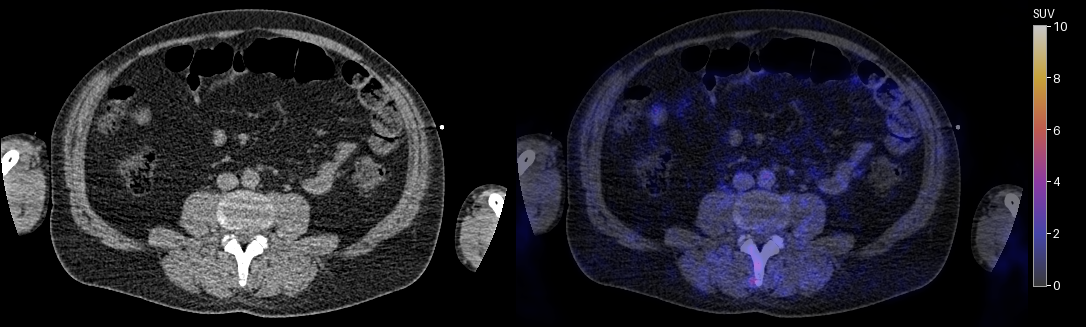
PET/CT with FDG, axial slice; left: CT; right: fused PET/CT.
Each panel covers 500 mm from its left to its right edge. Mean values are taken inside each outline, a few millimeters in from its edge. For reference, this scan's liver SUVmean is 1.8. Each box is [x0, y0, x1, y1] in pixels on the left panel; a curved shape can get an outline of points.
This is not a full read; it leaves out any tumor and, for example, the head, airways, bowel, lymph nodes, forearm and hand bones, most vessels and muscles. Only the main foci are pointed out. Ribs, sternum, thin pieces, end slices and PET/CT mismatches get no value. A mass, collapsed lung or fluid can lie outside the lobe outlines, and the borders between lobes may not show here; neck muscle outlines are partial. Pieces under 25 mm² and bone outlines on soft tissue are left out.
The slice passes through the abdomen.
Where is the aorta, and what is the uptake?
At [241, 168, 259, 187]; mean SUV 2.0, similar to the liver.
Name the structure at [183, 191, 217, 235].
Right psoas muscle, mean SUV 0.9.
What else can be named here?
Vertebrae (parts of two levels): [221, 236, 228, 244] and [257, 236, 267, 247] and outline 234,239 243,253 254,240 262,248 262,252 252,256 248,262 245,284 240,284 237,257 224,250; mean SUV 2.0
Left psoas muscle: [275, 194, 307, 238]; mean SUV 1.1
IVC: [217, 173, 237, 188]; mean SUV 1.4, below the liver
Right paraspinal muscles: [166, 248, 236, 293]; mean SUV 1.0
Left paraspinal muscles: [252, 250, 311, 295]; mean SUV 1.1